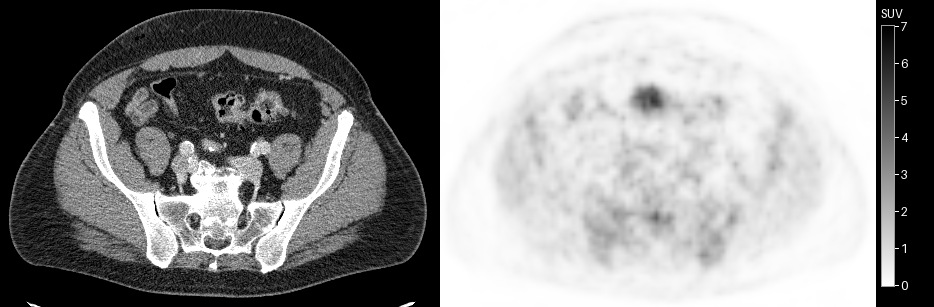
[18F]FDG PET/CT, transverse slice; CT on the left, PET in inverted gray scale on the right.
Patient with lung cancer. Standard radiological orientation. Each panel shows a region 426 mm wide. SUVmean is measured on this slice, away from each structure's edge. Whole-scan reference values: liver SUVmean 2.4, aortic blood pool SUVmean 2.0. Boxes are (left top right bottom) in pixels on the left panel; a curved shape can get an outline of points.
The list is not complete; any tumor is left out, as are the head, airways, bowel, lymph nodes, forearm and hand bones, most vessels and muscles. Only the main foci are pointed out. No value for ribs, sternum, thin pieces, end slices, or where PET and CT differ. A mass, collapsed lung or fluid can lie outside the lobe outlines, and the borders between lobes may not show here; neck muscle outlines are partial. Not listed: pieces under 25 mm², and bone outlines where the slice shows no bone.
The slice passes through the pelvis.
Anatomy and uptake:
- Left iliac artery: (251 141 270 154) and (206 141 215 148)
- Right iliac artery: (179 141 193 154)
- Left iliac vein: (229 157 262 180); SUVmean 1.4, below the liver
- Right iliac vein: (171 155 187 174)
- Left deep back muscles: (222 255 252 270); SUVmean 0.8
- Right deep back muscles: (179 251 208 268); SUVmean 0.8
- Left gluteus maximus: (293 232 353 264); SUVmean 0.5
- Right gluteus maximus: outline 76,226 113,241 138,260 123,260 85,247 74,236; SUVmean 0.7
- Left gluteus medius: (293 138 382 245); SUVmean 0.8
- Right gluteus medius: (54 137 144 244); SUVmean 1.0
- Left gluteus minimus: outline 351,129 359,132 359,142 350,157 344,176 333,187 339,173 340,155; SUVmean 0.9
- Right gluteus minimus: outline 79,126 84,129 91,156 105,182 97,179 88,170 80,156 76,136; SUVmean 0.9
- Left iliacus: (285 115 338 196); SUVmean 0.8
- Left psoas: (268 135 301 174); SUVmean 0.7
- Right iliopsoas: (102 120 170 190); SUVmean 0.7
- Left ilium: outline 343,111 352,114 355,124 346,136 339,172 328,189 306,208 286,243 282,265 263,271 257,258 258,242 277,227 284,213 284,202 303,199 320,181 340,126 338,116; SUVmean 1.9
- Right ilium: outline 86,102 96,107 111,169 137,193 153,194 154,212 173,233 176,253 165,268 158,267 146,256 148,240 131,200 98,169 92,155 88,127 78,116; SUVmean 1.7
- Sacrum: (155 176 282 255); SUVmean 1.8
There is increased uptake at (198 89 220 107) (peak SUV 5.6 in this picture).